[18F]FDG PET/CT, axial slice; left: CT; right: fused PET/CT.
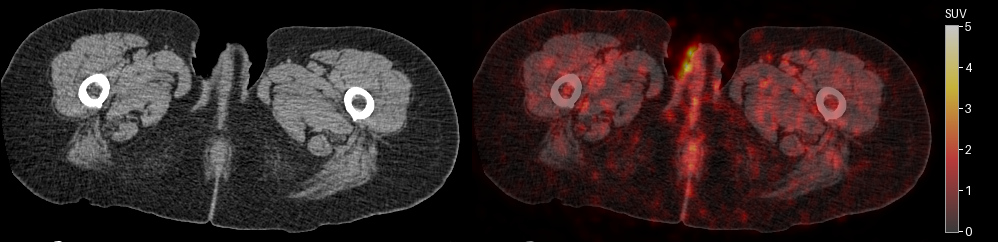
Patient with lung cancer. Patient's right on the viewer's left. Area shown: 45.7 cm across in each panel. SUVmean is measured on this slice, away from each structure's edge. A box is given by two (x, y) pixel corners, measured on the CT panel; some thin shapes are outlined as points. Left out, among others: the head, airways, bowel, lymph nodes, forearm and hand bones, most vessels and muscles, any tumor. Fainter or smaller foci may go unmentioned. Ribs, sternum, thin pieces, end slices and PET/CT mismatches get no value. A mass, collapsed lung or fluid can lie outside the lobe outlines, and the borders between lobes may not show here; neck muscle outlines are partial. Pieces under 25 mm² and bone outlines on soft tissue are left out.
Level of the upper thighs, below the pelvic bones.
Left gluteus maximus (318, 135)-(370, 187): mean SUV 0.8. The right gluteus maximus is at (80, 134)-(106, 159), mean SUV 0.6. Left femur (344, 87)-(373, 120): mean SUV 1.0. Right femur (79, 74)-(109, 107): mean SUV 0.9.